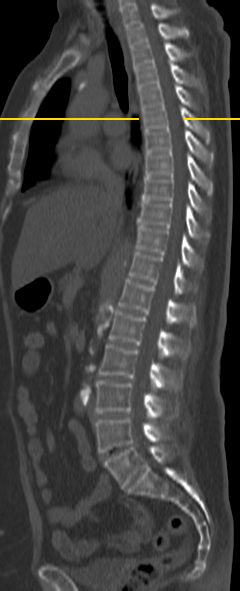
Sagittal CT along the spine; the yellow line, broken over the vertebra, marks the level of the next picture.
The line crosses the T6 vertebral body.
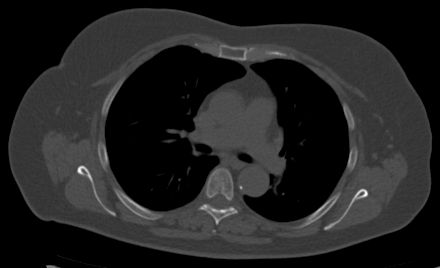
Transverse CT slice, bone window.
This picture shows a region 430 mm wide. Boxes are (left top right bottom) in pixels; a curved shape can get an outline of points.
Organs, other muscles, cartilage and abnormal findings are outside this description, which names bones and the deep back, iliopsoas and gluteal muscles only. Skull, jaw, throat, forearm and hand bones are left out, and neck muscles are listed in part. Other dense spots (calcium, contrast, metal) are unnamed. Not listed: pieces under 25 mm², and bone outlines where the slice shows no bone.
| Structure | Location |
|---|---|
| T6 vertebra | (206 168 232 201) and (200 205 237 222) |
| left 4th rib | (344 105 354 130) |
| left 5th rib | (347 148 356 171) |
| left 6th rib | outline 337,194 339,196 336,201 319,218 303,227 295,228 302,225 307,217 328,202 333,195 |
| right 4th rib | (101 82 122 116) |
| right 5th rib | (98 145 108 170) |
| right 6th rib | outline 115,189 122,192 136,205 162,216 155,219 139,216 119,199 |
| sternum | (216 44 250 60) |
| left scapula | (325 188 367 229) |
| right scapula | (77 165 114 214) |
| left deep back muscles | (221 217 254 234) |
| right deep back muscles | (181 212 212 231) |